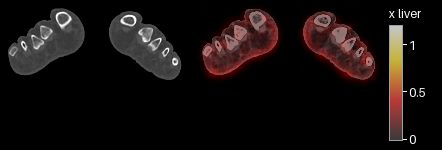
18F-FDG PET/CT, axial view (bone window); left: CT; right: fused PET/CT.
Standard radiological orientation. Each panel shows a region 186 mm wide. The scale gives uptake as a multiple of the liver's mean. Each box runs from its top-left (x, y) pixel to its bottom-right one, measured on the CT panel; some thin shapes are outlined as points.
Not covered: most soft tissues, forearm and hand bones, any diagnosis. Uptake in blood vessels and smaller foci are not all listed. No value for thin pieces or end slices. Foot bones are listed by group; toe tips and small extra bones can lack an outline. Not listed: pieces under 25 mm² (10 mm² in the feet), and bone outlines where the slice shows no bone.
The slice passes through the ankles or feet.
Anatomy and uptake:
Left metatarsal and toe bones: (139, 27) to (161, 49) and (121, 13) to (137, 26) and (162, 48) to (169, 57) and (173, 58) to (178, 64)
Right metatarsal and toe bones: (55, 10) to (72, 29) and (32, 25) to (51, 47) and (21, 41) to (28, 52) and (10, 47) to (15, 55)